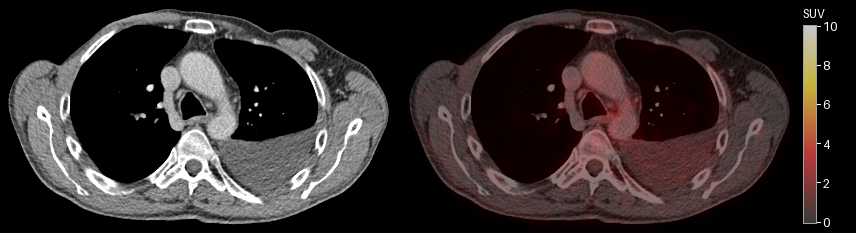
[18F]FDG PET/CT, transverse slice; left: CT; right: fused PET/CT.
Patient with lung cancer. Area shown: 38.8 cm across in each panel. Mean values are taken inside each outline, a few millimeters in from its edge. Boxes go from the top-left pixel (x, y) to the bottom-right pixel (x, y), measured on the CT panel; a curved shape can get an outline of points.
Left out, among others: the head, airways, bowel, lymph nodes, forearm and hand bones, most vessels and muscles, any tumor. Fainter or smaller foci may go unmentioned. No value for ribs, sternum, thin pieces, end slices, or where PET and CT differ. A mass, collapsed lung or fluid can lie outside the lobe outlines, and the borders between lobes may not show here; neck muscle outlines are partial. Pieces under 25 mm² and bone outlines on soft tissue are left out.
The slice passes through the chest.
The right lower lobe is at outline (169, 151) (162, 164) (139, 179) (120, 180) (106, 173) (126, 166) (142, 165). Left upper lobe (215, 40) to (316, 140): SUVmean about 0.4. The right upper lobe is at (70, 26) to (186, 171), SUVmean about 0.3. The aorta is at (180, 52) to (236, 139), SUVmean about 1.4. Left deep back muscles, (197, 183) to (229, 207), SUVmean about 0.6. The right deep back muscles are at (152, 180) to (186, 202), SUVmean about 0.6. Left scapula: outline (355, 119) (360, 119) (361, 125) (347, 138) (337, 165) (305, 197) (302, 197) (309, 185) (321, 179) (333, 166) (343, 147) (348, 127). Right scapula: outline (39, 106) (43, 107) (50, 116) (51, 143) (56, 157) (70, 178) (84, 192) (78, 192) (75, 184) (66, 178) (55, 160) (50, 146) (49, 126) (37, 114). Sternum: (185, 19) to (214, 33). The vertebrae (parts of two levels) are at (178, 129) to (212, 157) and outline (181, 154) (196, 157) (189, 157) (183, 165) (190, 178) (196, 177) (203, 168) (200, 158) (206, 161) (212, 176) (225, 188) (218, 190) (205, 177) (189, 180) (180, 176) (165, 187) (157, 185) (178, 164) (178, 155) and (189, 181) to (196, 193), SUVmean about 1.2. The right ribs are at (81, 32) to (112, 62) and (61, 95) to (69, 120) and (67, 138) to (80, 159) and (146, 149) to (176, 182) and outline (89, 169) (114, 181) (115, 185) (123, 191) (132, 190) (120, 194) (107, 193) (90, 179) (87, 174). The left ribs are at (307, 68) to (325, 105) and (315, 131) to (326, 154) and outline (214, 156) (221, 169) (234, 183) (261, 202) (251, 202) (233, 194) (211, 162) and (290, 169) to (308, 188).